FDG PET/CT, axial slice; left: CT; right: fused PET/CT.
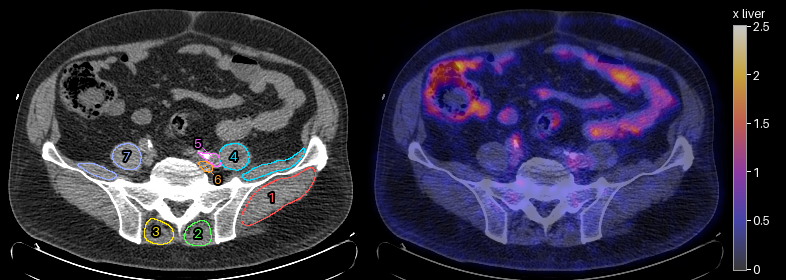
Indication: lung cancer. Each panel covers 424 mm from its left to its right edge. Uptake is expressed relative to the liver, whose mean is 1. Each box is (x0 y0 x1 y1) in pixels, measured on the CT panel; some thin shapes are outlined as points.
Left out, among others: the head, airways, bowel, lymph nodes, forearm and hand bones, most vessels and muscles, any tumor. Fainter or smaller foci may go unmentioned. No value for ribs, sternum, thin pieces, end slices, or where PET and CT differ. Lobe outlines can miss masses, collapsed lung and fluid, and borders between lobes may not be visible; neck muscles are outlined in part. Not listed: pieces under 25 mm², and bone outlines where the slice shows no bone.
The slice passes through the pelvis.
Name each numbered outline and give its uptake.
1: left gluteus medius, mean uptake 0.3 times the liver's
2: left deep back muscles, mean uptake 0.3 times the liver's
3: right deep back muscles, mean uptake 0.3 times the liver's
4: left psoas and iliacus, mean uptake 0.3 times the liver's
5: left iliac artery
6: left iliac vein
7: right psoas and iliacus, mean uptake 0.3 times the liver's
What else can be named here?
Right iliac artery: (139 138 151 152)
Right iliac vein: (142 153 152 165)
Right gluteus medius: (46 164 116 223); mean uptake 0.3 times the liver's
Left ilium: outline 315,137 325,150 326,159 322,168 317,169 315,165 311,165 274,176 253,188 237,212 235,236 217,243 214,215 231,198 237,180 243,184 251,184 272,174 290,170 304,157; mean uptake 0.4 times the liver's
Right ilium: outline 47,142 53,145 66,163 99,180 119,181 122,193 140,213 138,243 120,234 118,213 106,191 80,172 43,157 43,147; mean uptake 0.4 times the liver's
Sacrum: (119 176 236 231); mean uptake 0.5 times the liver's
Vertebra: (161 158 196 169)